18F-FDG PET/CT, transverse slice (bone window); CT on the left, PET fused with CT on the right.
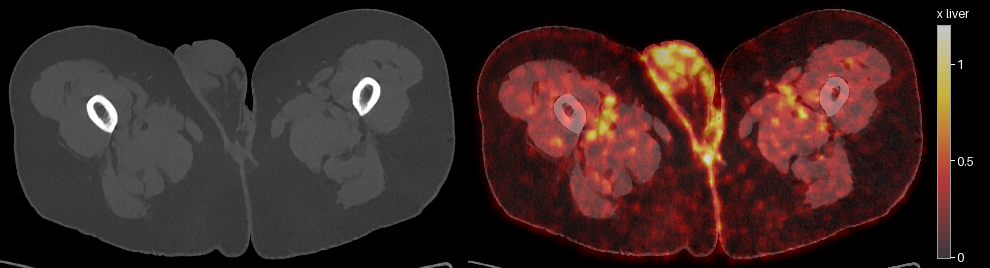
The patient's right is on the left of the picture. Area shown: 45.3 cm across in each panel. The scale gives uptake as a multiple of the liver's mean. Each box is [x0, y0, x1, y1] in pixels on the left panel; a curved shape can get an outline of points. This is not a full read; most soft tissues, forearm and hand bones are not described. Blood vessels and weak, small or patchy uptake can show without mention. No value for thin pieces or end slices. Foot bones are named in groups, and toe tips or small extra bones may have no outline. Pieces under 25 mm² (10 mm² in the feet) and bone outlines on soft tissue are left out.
Thighs.
Anatomy and uptake:
- Right gluteus maximus: [113, 189, 143, 213]
- Left femur: [351, 74, 381, 115]; mean uptake 0.2 times the liver's
- Right femur: [85, 93, 117, 132]; mean uptake 0.2 times the liver's